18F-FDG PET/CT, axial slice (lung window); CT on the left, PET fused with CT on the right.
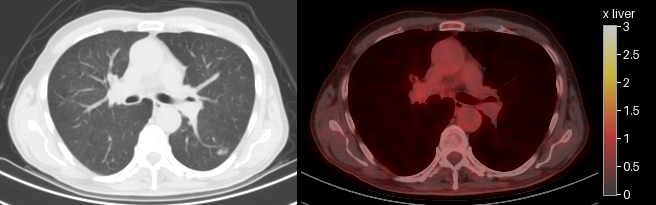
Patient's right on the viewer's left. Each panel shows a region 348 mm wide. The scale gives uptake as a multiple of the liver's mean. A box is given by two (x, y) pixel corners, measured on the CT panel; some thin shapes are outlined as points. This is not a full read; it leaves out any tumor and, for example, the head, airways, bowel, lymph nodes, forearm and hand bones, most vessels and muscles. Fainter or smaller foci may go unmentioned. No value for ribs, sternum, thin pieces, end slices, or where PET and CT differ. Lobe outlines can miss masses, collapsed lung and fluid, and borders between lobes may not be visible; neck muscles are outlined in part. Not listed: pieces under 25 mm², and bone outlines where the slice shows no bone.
The slice passes through the chest.
Left lower lobe, (168, 115)-(240, 170), mean uptake 0.3 times the liver's. The right lower lobe is at (71, 98)-(152, 174), mean uptake 0.3 times the liver's. The left upper lobe is at (157, 32)-(254, 137), mean uptake 0.2 times the liver's. Right upper lobe (48, 31)-(148, 151): mean uptake 0.3 times the liver's. Aorta, (131, 39)-(162, 72) and (155, 106)-(180, 132), mean uptake 0.7 times the liver's. The pulmonary artery is at (160, 64)-(181, 99) and (180, 103)-(197, 115) and (122, 86)-(130, 93), mean uptake 0.7 times the liver's. Left deep back muscles: (158, 170)-(181, 184). Right deep back muscles, (129, 170)-(150, 184), mean uptake 0.4 times the liver's. Left scapula at (235, 130)-(270, 167). Right scapula at (28, 120)-(66, 165). Sternum at (139, 21)-(162, 30). Vertebrae (parts of two levels): (140, 126)-(165, 145) and outline (141, 142) (150, 146) (162, 144) (163, 156) (181, 175) (164, 165) (154, 168) (162, 158) (162, 155) (155, 150) (149, 151) (144, 156) (152, 167) (140, 166) (139, 144) and (129, 168)-(137, 175) and (151, 170)-(156, 188). The right ribs are at (75, 29)-(99, 42) and (41, 78)-(46, 99) and (44, 114)-(53, 133) and (59, 144)-(73, 164) and outline (136, 149) (139, 157) (123, 179) (114, 181) (94, 179) (119, 173) (131, 162). The left ribs are at (203, 30)-(214, 34) and (243, 46)-(256, 63) and (255, 77)-(260, 95) and (248, 113)-(256, 133) and outline (168, 148) (181, 165) (197, 172) (211, 171) (231, 157) (235, 157) (219, 173) (191, 176) (170, 162) (166, 156).